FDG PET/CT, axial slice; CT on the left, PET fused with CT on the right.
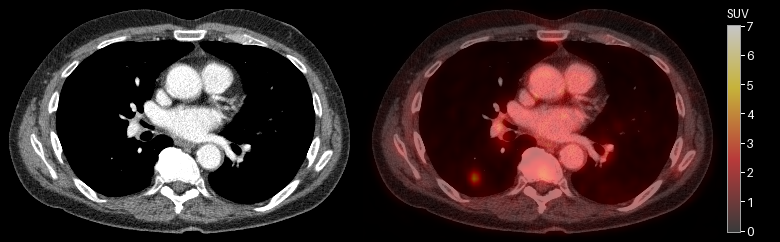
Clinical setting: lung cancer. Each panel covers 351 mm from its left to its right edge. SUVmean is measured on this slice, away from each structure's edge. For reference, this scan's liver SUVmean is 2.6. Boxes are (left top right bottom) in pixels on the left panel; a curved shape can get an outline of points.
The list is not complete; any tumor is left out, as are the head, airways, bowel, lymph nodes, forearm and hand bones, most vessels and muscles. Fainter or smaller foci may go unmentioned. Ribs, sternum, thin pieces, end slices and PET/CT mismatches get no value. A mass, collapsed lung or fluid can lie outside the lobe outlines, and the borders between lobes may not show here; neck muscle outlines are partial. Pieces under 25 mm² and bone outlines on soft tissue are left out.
Chest.
Structures:
Lower lobe of the left lung: (209 146 298 204); mean SUV 0.8, well below the liver
Lower lobe of the right lung: (63 129 171 196); mean SUV 0.7, well below the liver
Middle lobe of the right lung: (69 85 151 131); mean SUV 0.6, well below the liver
Upper lobe of the left lung: (202 41 314 167); mean SUV 0.5, well below the liver
Upper lobe of the right lung: outline 166,40 191,43 193,47 156,75 151,90 101,84 80,91 68,106 68,120 74,128 85,133 63,147 57,131 58,101 65,81 81,61 106,46 123,41; mean SUV 0.4, well below the liver
Left atrium: (168 108 217 137); mean SUV 2.4, similar to the liver
Aorta: (166 65 201 99) and (197 145 221 168); mean SUV 2.5, similar to the liver
Pulmonary artery: (202 63 231 93); mean SUV 2.3, similar to the liver
Left paraspinal muscles: (185 198 225 217); mean SUV 0.9
Right paraspinal muscles: (132 195 173 216); mean SUV 0.9
Left scapula: (316 151 331 170)
Right scapula: (31 135 55 176)
Sternum: (174 30 205 40)
Vertebrae (parts of two levels): (158 148 199 184) and (162 186 171 191) and (187 189 196 193) and (162 191 197 206)
Right ribs: (98 37 125 47) and (61 61 77 76) and (49 92 57 111) and (51 132 60 160) and (146 177 162 193) and (74 178 104 201)
Left ribs: (248 37 265 45) and (286 55 305 71) and (312 92 321 114) and (308 137 319 165) and (197 179 211 196) and (255 180 298 210)